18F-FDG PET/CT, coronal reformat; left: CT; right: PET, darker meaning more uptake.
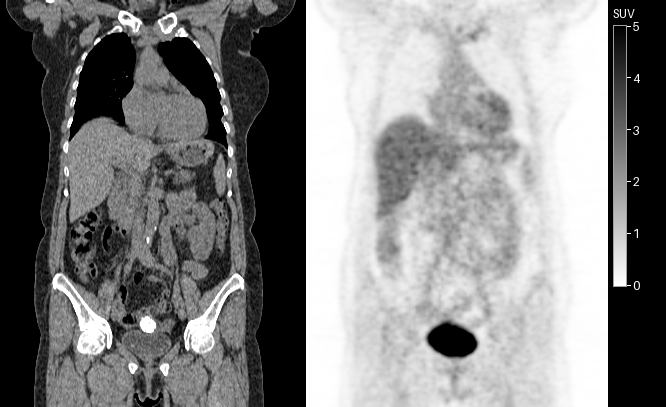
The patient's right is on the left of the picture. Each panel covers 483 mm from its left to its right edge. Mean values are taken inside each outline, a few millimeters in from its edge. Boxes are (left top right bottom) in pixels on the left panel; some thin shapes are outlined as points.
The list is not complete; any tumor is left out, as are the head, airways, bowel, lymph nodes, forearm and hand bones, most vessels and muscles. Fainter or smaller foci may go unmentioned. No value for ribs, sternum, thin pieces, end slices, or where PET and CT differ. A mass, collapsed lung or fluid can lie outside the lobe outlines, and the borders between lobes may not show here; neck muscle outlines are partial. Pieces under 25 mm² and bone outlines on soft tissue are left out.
The plane lies in the middle of the trunk.
Anatomy and uptake:
- Bladder: (122 330 170 355); peak above the display maximum of SUV 5
- Liver: (68 118 158 222) and (163 143 181 147); mean SUV 2.6
- Lower lobe of the left lung: (205 135 226 145)
- Lower lobe of the right lung: outline 89,105 107,107 115,114 116,119 122,122 122,127 119,127 117,122 108,115 95,115 84,121 70,138 70,126 72,125 75,111 79,111; mean SUV 0.6, well below the liver
- Middle lobe of the right lung: (74 83 132 121); mean SUV 0.5, well below the liver
- Upper lobe of the left lung: (158 38 225 134); mean SUV 0.4, well below the liver
- Upper lobe of the right lung: (78 34 132 85); mean SUV 0.4, well below the liver
- Pancreas: (125 176 141 213) and (173 169 193 183); mean SUV 1.4, below the liver
- Spleen: (213 152 225 194); mean SUV 1.4, below the liver
- Stomach with its contents: (166 141 214 166); mean SUV 1.9, below the liver
- Heart muscle: outline 180,92 200,99 205,109 205,128 200,136 190,140 166,138 161,134 158,125 159,114 165,128 176,135 192,135 201,127 201,111 193,100 169,97 171,94 179,94; mean SUV 1.9, below the liver
- Right atrium: (122 88 156 134); mean SUV 1.8, below the liver
- Left ventricle: (157 98 200 134); mean SUV 2.2, below the liver
- Aorta: (135 49 159 85) and (145 189 158 235); mean SUV 1.7, below the liver
- Left iliac artery: (173 285 182 305) and (159 264 172 277)
- Left common iliac artery: (147 238 151 248)
- Right iliac artery: (124 261 130 275) and (112 296 118 307)
- Left iliac vein: (137 248 159 269)
- Left external iliac vein: (178 306 185 320)
- Right common iliac vein: (128 248 138 262)
- Right external iliac vein: (111 308 118 320)
- IVC: (131 204 143 243) and (133 135 146 140); mean SUV 1.7, below the liver
- Portal or splenic vein: (112 161 126 170) and (164 169 173 175)
- Pulmonary artery: (153 68 168 83); mean SUV 1.6, below the liver
- Left gluteus medius: (229 291 244 335); mean SUV 0.8
- Right gluteus medius: (49 293 62 342); mean SUV 0.8
- Left gluteus minimus: (219 294 232 338); mean SUV 0.8
- Right gluteus minimus: (59 293 74 333); mean SUV 0.9
- Left iliopsoas muscle: (180 274 226 318) and (207 345 222 370); mean SUV 0.8
- Right iliopsoas muscle: (73 278 116 318) and (78 358 87 372); mean SUV 0.7
- Left iliac bone and acetabulum: outline 234,272 242,278 242,290 236,288 226,294 214,321 214,327 211,331 199,329 192,338 188,339 187,350 183,342 187,324 192,319 203,314; mean SUV 1.1
- Left ischiopubic ramus: (160 362 168 376)
- Right iliac bone and acetabulum: outline 57,272 63,274 86,305 98,317 106,321 111,332 109,348 107,348 107,339 101,337 96,331 80,329 79,319 72,305 72,300 67,293 58,288 53,288 53,278; mean SUV 1.1
- Right ischiopubic ramus: (128 362 136 372)
- Left clavicle: (158 13 176 33); mean SUV 1.0
- Right clavicle: (118 11 139 31); mean SUV 0.9
- Left femur: (191 330 213 353); mean SUV 1.0
- Right femur: (77 330 104 353); mean SUV 1.1
- Right humerus: (45 0 53 3)
- Right ribs: (108 26 120 33) and (94 39 99 44) and (82 53 85 59) and (76 66 81 74) and (72 81 77 89) and (70 98 74 106) and (68 116 71 127) and (63 141 67 151) and (65 167 67 173) and (64 189 67 194)
- Left ribs: (178 28 187 37) and (194 41 198 48) and (206 58 211 65) and (213 73 218 82) and (219 88 224 98) and (223 105 226 113) and (224 122 228 132) and (227 146 231 155) and (227 169 230 175) and (227 189 230 194)